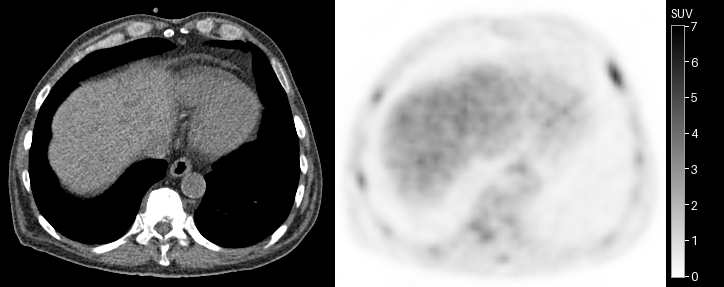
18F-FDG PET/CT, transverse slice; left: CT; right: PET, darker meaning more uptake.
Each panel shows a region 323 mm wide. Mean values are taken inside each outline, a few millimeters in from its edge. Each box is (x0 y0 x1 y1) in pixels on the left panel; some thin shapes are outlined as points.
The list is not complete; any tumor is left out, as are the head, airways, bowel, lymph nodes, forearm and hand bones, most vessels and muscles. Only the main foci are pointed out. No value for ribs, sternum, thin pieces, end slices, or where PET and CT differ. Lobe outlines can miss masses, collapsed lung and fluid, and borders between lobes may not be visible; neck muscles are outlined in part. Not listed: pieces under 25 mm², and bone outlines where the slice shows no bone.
Level of the lung bases and upper abdomen.
Structures:
Liver: (48 66 175 196); mean SUV 2.5
Lower lobe of the left lung: (194 117 300 246); mean SUV 0.4
Lower lobe of the right lung: outline 70,83 75,83 75,86 56,104 50,115 49,136 44,146 44,159 60,194 77,203 93,203 106,197 137,163 147,160 166,163 164,176 147,187 130,225 121,236 109,242 80,242 60,233 40,213 31,188 30,149 40,106 53,87; mean SUV 0.5
Middle lobe of the right lung: outline 144,38 159,38 169,41 172,46 120,60 73,82 54,86 71,67 96,50 112,49; mean SUV 0.3
Upper lobe of the left lung: outline 219,41 239,41 260,49 284,90 290,116 279,117 259,133 265,106 254,76 253,54 246,46 222,45; mean SUV 0.4
Heart muscle: (190 83 261 154); mean SUV 1.3
Left ventricle: (211 92 253 136); mean SUV 1.7
Right ventricle: (176 67 235 111); mean SUV 1.5
Aorta: (180 172 206 197); mean SUV 1.5
IVC: (139 137 169 157); mean SUV 1.8
Left paraspinal muscles: (170 244 219 265); mean SUV 0.9
Right paraspinal muscles: (114 243 159 262); mean SUV 1.0
Vertebrae (parts of two levels): (137 189 189 245) and (160 246 167 265); mean SUV 1.7
Right ribs: (36 84 49 106) and (25 130 32 148) and (22 170 29 188) and (39 215 58 237) and (128 216 142 235) and (93 238 125 253)
Left ribs: (271 61 287 89) and (294 117 304 137) and (301 155 306 171) and (296 186 303 205) and outline 188,217 197,231 210,243 218,246 219,250 213,250 197,242 184,227 and (265 226 286 246)
A focus of increased uptake lies in a left rib, at (276 70 284 82); SUV up to 5.3 here.